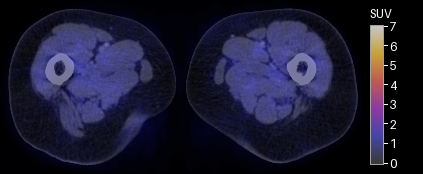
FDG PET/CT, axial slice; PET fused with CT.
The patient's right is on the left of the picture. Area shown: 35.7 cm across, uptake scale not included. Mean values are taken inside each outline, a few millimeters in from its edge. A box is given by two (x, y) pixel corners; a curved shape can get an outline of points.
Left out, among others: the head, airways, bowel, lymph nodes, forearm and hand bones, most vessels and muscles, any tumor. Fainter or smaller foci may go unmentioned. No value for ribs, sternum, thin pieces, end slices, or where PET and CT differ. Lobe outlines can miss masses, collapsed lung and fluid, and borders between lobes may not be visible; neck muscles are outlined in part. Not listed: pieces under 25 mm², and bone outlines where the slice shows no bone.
Upper thighs.
The left femur is at (287, 53)-(315, 85), mean SUV 0.6. Right femur (45, 53)-(73, 84): mean SUV 0.6.